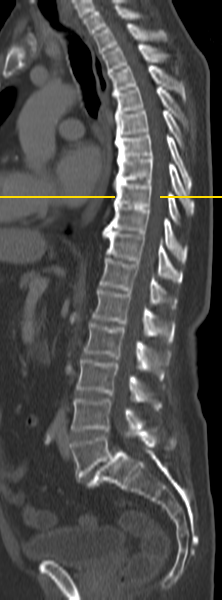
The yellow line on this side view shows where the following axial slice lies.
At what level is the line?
The line runs through the body of T9.
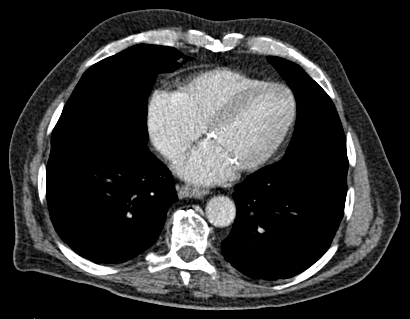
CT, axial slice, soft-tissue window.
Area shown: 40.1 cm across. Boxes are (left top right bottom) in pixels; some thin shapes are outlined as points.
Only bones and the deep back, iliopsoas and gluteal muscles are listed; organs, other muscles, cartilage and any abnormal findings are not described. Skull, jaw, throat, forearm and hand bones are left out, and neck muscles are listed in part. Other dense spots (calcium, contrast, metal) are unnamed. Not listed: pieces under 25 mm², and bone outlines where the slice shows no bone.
Part of T8 at (181 271 188 283). T9: (149 212 217 278). Left rib 6 at (313 69 334 98). Left rib 7: (347 134 354 166). Left rib 8 at (344 188 352 219). Left rib 9: outline 335,247 332,255 316,272 297,283 273,289 273,287 294,281 295,277 308,270 330,248. Right rib 6: (86 48 108 66). The right rib 7 is at (47 104 62 133). The right rib 8 is at (38 165 45 203). The right rib 9 is at outline 59,245 84,261 99,267 112,268 115,272 89,272 73,263. Sternum: (203 38 227 50). Left paraspinal muscles at (190 273 239 295). Right paraspinal muscles at (130 270 180 289).